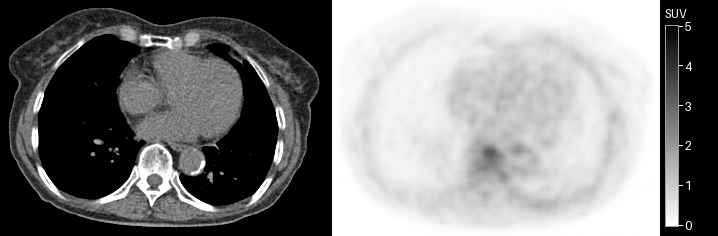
FDG PET/CT, transverse slice; CT on the left, PET in inverted gray scale on the right.
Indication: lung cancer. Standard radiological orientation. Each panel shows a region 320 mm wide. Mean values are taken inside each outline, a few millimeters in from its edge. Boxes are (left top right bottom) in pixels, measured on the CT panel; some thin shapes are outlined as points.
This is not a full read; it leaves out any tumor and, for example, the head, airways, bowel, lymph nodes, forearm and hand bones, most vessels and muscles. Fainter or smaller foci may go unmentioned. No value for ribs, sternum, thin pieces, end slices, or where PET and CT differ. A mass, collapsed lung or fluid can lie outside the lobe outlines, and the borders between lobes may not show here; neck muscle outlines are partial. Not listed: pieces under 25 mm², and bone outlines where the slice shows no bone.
The slice passes through the chest.
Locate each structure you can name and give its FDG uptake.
| Structure | Location | Uptake |
|---|---|---|
| left lower lobe | (179 126 277 205) | SUVmean about 0.6 |
| right lower lobe | (38 106 143 198) | SUVmean about 0.4 |
| right middle lobe | (41 35 137 116) | SUVmean about 0.3 |
| left upper lobe | outline 212,45 228,46 226,53 233,60 246,62 254,69 274,109 277,130 263,125 232,130 241,118 244,85 238,69 213,51 | SUVmean about 0.4 |
| myocardium | outline 209,60 228,62 241,79 237,114 231,124 217,134 207,134 204,129 217,123 229,107 233,93 230,75 223,68 210,68 194,87 175,88 | SUVmean about 1.0 |
| left atrium | (138 106 203 139) | SUVmean about 1.1 |
| right atrium | (118 66 161 114) | SUVmean about 1.1 |
| left ventricle | (172 68 232 128) | SUVmean about 1.1 |
| right ventricle | (152 51 208 88) | SUVmean about 1.0 |
| aorta | (179 148 205 176) | SUVmean about 1.3 |
| left deep back muscles | (156 196 195 218) | SUVmean about 0.8 |
| right deep back muscles | (116 192 146 213) | SUVmean about 0.9 |
| sternum | (144 36 175 47) | - |
| vertebrae (parts of two levels) | (138 145 172 188) and (141 188 166 204) | SUVmean about 2.6 |
| right ribs | (55 43 81 67) and (33 94 43 111) and (32 129 37 150) and outline 135,167 138,171 138,177 127,192 121,197 101,202 102,198 116,191 127,181 and (39 168 63 198) | - |
| left ribs | (250 62 268 85) and (276 108 285 128) and (273 142 282 164) and outline 174,172 189,194 211,206 209,210 181,199 170,179 and (247 180 269 205) | - |